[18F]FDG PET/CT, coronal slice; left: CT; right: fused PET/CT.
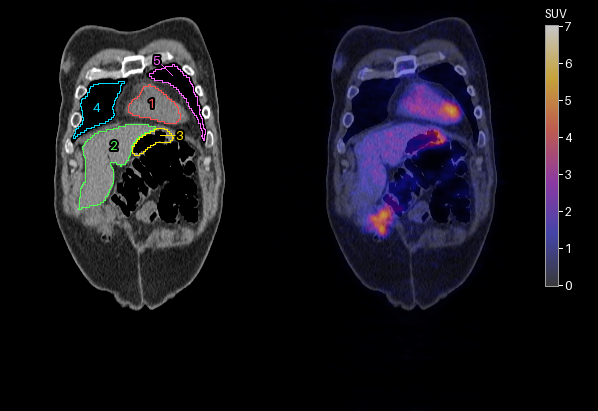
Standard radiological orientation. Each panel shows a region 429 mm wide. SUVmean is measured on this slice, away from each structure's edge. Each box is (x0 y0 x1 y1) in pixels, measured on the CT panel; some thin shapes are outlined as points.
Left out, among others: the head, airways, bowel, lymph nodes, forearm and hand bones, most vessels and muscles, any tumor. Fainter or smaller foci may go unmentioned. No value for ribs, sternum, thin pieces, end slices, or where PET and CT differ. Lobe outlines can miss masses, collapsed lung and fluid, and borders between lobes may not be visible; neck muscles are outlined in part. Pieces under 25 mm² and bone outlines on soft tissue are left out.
The plane lies in the front part of the trunk.
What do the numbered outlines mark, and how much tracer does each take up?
1: right ventricle, SUVmean 2.6
2: liver, SUVmean 1.7
3: stomach, SUVmean 2.4
4: right middle lobe, SUVmean 0.4
5: left upper lobe, SUVmean 0.4
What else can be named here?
Right upper lobe: (100 81 112 82) and (90 83 97 85)
Myocardium: (181 114 185 119); peak SUV 4.7 in this picture
Sternum: (121 54 145 76)
Right ribs: (75 86 86 97) and (70 113 80 127) and (65 139 70 151)
Left ribs: (181 66 192 74) and (195 86 201 95) and (201 107 209 119) and (206 131 211 144)
There is also increased uptake at (100 210 116 232) (peak SUV 5.3 in this picture), outside the named organs.